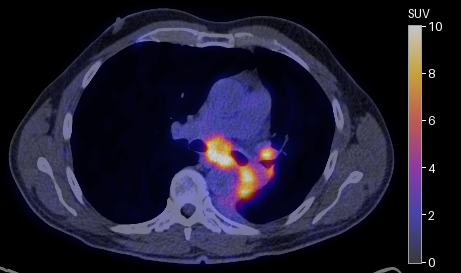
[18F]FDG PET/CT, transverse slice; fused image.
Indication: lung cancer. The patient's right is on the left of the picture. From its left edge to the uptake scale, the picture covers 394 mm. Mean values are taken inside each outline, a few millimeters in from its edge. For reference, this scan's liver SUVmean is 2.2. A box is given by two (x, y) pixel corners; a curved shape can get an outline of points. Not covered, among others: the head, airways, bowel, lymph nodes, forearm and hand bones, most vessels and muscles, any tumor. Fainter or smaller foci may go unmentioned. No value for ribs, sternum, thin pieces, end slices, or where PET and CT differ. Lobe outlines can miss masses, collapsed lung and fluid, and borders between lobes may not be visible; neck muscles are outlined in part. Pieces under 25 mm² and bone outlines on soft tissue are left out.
Chest.
[{"structure": "left lower lobe", "location": "(244, 193)-(285, 223)"}, {"structure": "right lower lobe", "location": "(72, 142)-(197, 223)", "uptake": "SUVmean 0.4, well below the liver"}, {"structure": "left upper lobe", "location": "(256, 48)-(334, 215)", "uptake": "SUVmean 0.4, well below the liver"}, {"structure": "right upper lobe", "location": "(72, 42)-(254, 147)", "uptake": "SUVmean 0.3, well below the liver"}, {"structure": "aorta", "location": "(210, 78)-(244, 112) and (207, 165)-(235, 195)", "uptake": "SUVmean 1.7, below the liver"}, {"structure": "pulmonary artery", "location": "(192, 88)-(271, 138)", "uptake": "SUVmean 1.8, below the liver"}, {"structure": "left deep back muscles", "location": "(193, 225)-(234, 247)", "uptake": "SUVmean 0.9"}, {"structure": "right deep back muscles", "location": "(153, 225)-(183, 247)", "uptake": "SUVmean 0.7"}, {"structure": "left scapula", "location": "outline (354, 171) (361, 173) (360, 179) (345, 185) (336, 202) (314, 222) (315, 217) (334, 201) (339, 188)"}, {"structure": "right scapula", "location": "outline (41, 157) (49, 164) (63, 200) (74, 210) (75, 214) (59, 199) (52, 178) (38, 167) (37, 162)"}, {"structure": "sternum", "location": "(197, 32)-(233, 47)"}, {"structure": "vertebrae (parts of two levels)", "location": "(171, 170)-(204, 186) and outline (199, 192) (204, 195) (202, 215) (213, 221) (219, 231) (199, 220) (189, 225) (176, 220) (157, 231) (157, 227) (174, 214) (176, 198) (185, 193) (196, 195) and (185, 229)-(190, 238)"}, {"structure": "right ribs", "location": "(136, 30)-(157, 41) and (82, 64)-(98, 87) and (64, 115)-(71, 140) and (67, 168)-(83, 203) and outline (168, 200) (173, 207) (171, 214) (148, 232) (122, 232) (113, 229) (118, 225) (141, 224) (155, 218) (165, 209)"}, {"structure": "left ribs", "location": "(276, 44)-(309, 70) and (333, 101)-(341, 129) and (324, 151)-(335, 180) and (286, 198)-(312, 224) and outline (208, 198) (222, 216) (252, 228) (255, 232) (242, 234) (225, 231) (204, 210) (204, 203)"}]
Increased uptake in the chest, left of the midline, next to the aorta and the pulmonary artery covers (202, 134)-(276, 208) (peak above SUV 10, the top of the scale).